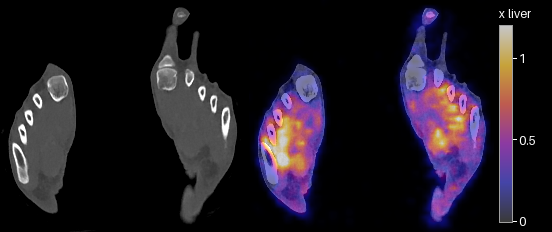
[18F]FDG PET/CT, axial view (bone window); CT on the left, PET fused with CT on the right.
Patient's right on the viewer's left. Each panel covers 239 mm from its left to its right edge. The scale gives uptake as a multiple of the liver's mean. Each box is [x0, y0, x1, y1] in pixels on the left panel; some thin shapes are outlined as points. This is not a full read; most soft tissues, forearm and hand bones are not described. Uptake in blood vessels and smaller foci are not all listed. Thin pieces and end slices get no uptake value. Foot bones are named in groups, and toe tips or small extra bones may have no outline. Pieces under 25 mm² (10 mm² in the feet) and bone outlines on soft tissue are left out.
The slice passes through the ankles or feet.
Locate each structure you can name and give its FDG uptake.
Left metatarsal bones [157, 65, 176, 90] and [220, 105, 230, 155] and [185, 68, 193, 87] and [199, 84, 206, 101] and [210, 94, 216, 113]: mean uptake 0.1 times the liver's. Right metatarsal bones [12, 108, 34, 184] and [47, 75, 67, 103] and [33, 93, 41, 109]: mean uptake 0.1 times the liver's. Left toe bones at [159, 50, 173, 64].
Focal uptake in the right ankle or foot, next to the right metatarsal bones, at [13, 116, 54, 169]: peak over 1.2 x liver, where the scale ends. Focal uptake in the left ankle or foot, next to the left metatarsal bones, at [197, 114, 217, 132]: peak over 1.2 x liver, where the scale ends. A focus of increased uptake lies in the left ankle or foot, next to the left metatarsal bones, at [186, 84, 198, 95]; peak over 1.2 x liver, where the scale ends. Focal uptake in the left ankle or foot, next to the left metatarsal bones, at [192, 97, 208, 112]: peak over 1.2 x liver, where the scale ends. Blood vessels and other physiologic uptake can look like this, as can disease.